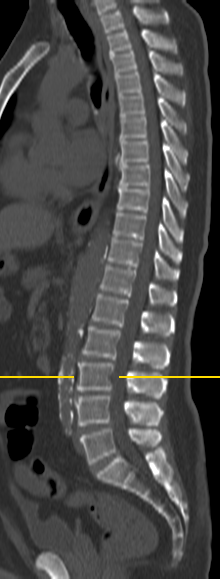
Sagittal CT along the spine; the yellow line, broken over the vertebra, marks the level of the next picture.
Level: L3.
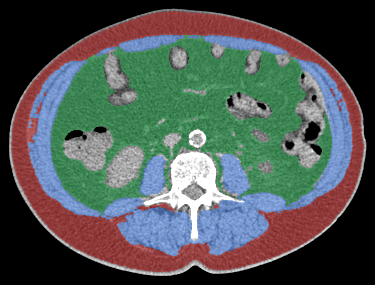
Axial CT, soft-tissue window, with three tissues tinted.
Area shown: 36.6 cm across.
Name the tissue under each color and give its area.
Red: subcutaneous fat, 174 cm²
Blue: skeletal muscle, 152 cm²
Green: visceral fat, 242 cm²